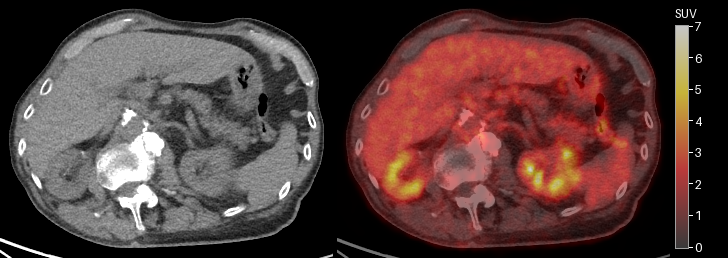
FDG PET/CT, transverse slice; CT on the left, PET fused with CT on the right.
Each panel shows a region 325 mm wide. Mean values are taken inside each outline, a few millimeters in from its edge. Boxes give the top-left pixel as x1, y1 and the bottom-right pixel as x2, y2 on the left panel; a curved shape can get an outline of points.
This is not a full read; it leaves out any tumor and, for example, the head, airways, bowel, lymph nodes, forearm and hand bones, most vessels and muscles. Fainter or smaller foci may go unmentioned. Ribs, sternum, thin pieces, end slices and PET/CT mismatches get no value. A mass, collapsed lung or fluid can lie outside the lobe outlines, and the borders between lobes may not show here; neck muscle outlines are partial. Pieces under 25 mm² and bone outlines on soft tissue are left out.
Abdominal level.
| Structure | Location | Uptake |
|---|---|---|
| left kidney | x1=180 y1=144 x2=232 y2=196 | SUVmean 3.5 |
| right kidney | x1=46 y1=149 x2=86 y2=199 | SUVmean 4.2 |
| liver | outline 133,32 222,41 245,50 252,60 208,83 164,83 164,75 157,69 146,69 114,90 114,97 122,103 119,112 107,115 102,126 88,139 72,143 55,154 43,175 36,174 27,154 30,121 52,91 59,75 70,61 96,41 118,33 | SUVmean 2.5 |
| pancreas | outline 173,87 197,90 208,96 211,112 226,123 234,124 245,135 245,148 222,132 212,134 201,123 200,113 195,107 170,92 | SUVmean 1.6 |
| spleen | x1=233 y1=124 x2=297 y2=208 | SUVmean 2.1 outside the focus |
| stomach | x1=229 y1=61 x2=262 y2=109 | SUVmean 2.0 |
| aorta | x1=121 y1=110 x2=148 y2=137 | SUVmean 1.9 |
| inferior vena cava | x1=103 y1=113 x2=117 y2=128 | - |
| portal and splenic vein | x1=130 y1=83 x2=154 y2=97 and x1=186 y1=109 x2=195 y2=128 and x1=146 y1=69 x2=157 y2=75 | - |
| left deep back muscles | x1=144 y1=197 x2=209 y2=232 | SUVmean 0.7 |
| right deep back muscles | x1=63 y1=210 x2=134 y2=237 | SUVmean 1.0 |
| left psoas | x1=158 y1=149 x2=176 y2=183 | SUVmean 0.9 |
| right psoas | x1=89 y1=176 x2=104 y2=201 | - |
| vertebrae (parts of two levels) | x1=133 y1=134 x2=162 y2=161 and x1=97 y1=153 x2=145 y2=190 and x1=138 y1=185 x2=156 y2=206 and outline 139,193 145,195 146,198 138,206 142,228 137,226 131,209 122,206 119,200 122,198 130,199 | SUVmean 1.4 |
| right ribs | x1=40 y1=79 x2=50 y2=94 and x1=24 y1=106 x2=32 y2=118 and x1=18 y1=140 x2=24 y2=154 and x1=32 y1=175 x2=40 y2=188 | - |
| left ribs | x1=308 y1=113 x2=315 y2=127 and x1=304 y1=145 x2=310 y2=159 and x1=279 y1=183 x2=289 y2=198 and x1=224 y1=207 x2=243 y2=215 | - |
On PET there is increased uptake at x1=188 y1=162 x2=205 y2=187, x1=212 y1=177 x2=227 y2=192 and x1=226 y1=149 x2=235 y2=161, in or next to the left kidney (highest among them: peak above SUV 7, the top of the scale). Increased uptake in or close to the right kidney lies at x1=50 y1=155 x2=68 y2=184 and x1=64 y1=181 x2=82 y2=193; highest among them: peak SUV 5.4 in this picture.
A focus of increased uptake lies over the spleen, at x1=230 y1=168 x2=240 y2=180; peak SUV 4.4 in this picture.